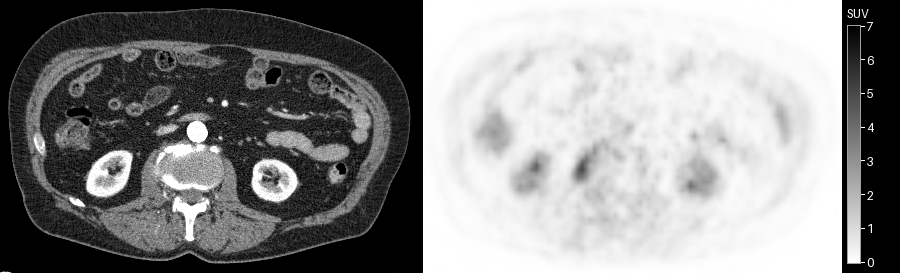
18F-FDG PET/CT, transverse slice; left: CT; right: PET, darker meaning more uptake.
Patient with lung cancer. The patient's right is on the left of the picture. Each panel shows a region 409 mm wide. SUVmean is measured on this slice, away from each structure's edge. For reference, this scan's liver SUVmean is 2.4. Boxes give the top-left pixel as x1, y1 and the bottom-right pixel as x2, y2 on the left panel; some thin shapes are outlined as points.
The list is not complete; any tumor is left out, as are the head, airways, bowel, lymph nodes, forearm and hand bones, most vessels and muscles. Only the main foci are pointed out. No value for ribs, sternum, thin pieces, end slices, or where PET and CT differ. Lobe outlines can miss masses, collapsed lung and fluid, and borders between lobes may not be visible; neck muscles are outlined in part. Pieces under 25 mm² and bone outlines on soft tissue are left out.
Abdominal level.
Left kidney x1=252 y1=159 x2=297 y2=201: SUVmean about 2.1, similar to the liver. The right kidney is at x1=86 y1=149 x2=132 y2=196, SUVmean about 2.1, similar to the liver. The aorta is at x1=187 y1=122 x2=206 y2=141, SUVmean about 1.1, below the liver. Inferior vena cava at x1=158 y1=125 x2=176 y2=135. The left deep back muscles are at x1=197 y1=210 x2=269 y2=249, SUVmean about 0.7. Right deep back muscles x1=104 y1=211 x2=183 y2=247: SUVmean about 0.8. Left psoas, x1=221 y1=166 x2=236 y2=199, SUVmean about 1.0. Right psoas, x1=143 y1=162 x2=159 y2=198, SUVmean about 1.1. The vertebrae (parts of two levels) are at x1=167 y1=145 x2=186 y2=152 and x1=164 y1=174 x2=206 y2=188 and x1=177 y1=203 x2=205 y2=239. Right ribs: x1=33 y1=139 x2=43 y2=153 and x1=70 y1=197 x2=83 y2=205.
There is increased uptake at x1=155 y1=161 x2=162 y2=175 (peak SUV 5.1 in this picture).